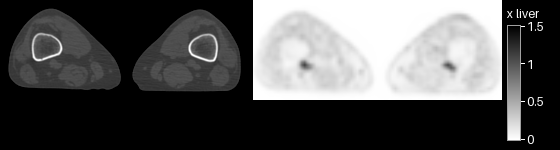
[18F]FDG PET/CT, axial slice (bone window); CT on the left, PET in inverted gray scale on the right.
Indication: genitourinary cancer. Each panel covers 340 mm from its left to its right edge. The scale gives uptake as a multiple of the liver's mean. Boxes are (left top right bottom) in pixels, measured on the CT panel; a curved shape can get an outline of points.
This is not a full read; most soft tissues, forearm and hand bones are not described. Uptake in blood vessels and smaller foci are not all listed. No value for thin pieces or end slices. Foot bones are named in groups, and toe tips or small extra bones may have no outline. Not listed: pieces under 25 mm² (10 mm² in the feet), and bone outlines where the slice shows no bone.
Thigh level.
The left femur is at (188 33 217 62), about 0.1 x liver. The right femur is at (31 33 62 61), about 0.1 x liver.